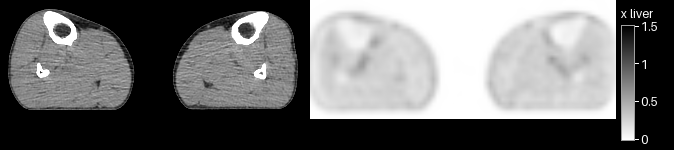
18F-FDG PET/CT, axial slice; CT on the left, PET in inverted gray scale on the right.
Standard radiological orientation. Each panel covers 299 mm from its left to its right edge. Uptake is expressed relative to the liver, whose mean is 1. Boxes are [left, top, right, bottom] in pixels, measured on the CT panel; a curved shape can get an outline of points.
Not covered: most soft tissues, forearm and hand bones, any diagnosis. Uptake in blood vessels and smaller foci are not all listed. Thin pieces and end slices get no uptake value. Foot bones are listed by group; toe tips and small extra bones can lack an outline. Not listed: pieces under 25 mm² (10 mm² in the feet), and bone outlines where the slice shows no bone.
Lower legs.
Outlined structures:
Left fibula: [254, 64, 266, 78]
Right fibula: [36, 63, 48, 77]
Left tibia: [231, 11, 268, 45]; mean uptake 0.2 times the liver's
Right tibia: [43, 11, 76, 45]; mean uptake 0.3 times the liver's